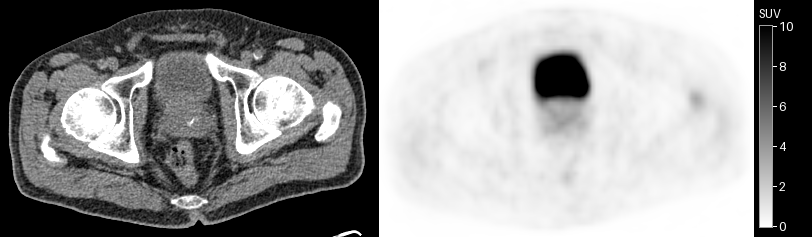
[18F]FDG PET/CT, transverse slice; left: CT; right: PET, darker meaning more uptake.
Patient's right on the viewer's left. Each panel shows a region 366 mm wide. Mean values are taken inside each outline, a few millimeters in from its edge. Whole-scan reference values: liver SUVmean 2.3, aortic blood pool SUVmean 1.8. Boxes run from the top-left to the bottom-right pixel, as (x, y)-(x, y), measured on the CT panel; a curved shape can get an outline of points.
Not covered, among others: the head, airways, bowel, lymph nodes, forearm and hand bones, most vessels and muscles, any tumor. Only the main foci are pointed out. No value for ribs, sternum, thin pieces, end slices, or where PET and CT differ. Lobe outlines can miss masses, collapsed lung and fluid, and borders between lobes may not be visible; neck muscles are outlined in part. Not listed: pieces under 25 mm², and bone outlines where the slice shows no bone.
The slice passes through the pelvis.
| Structure | Location | Uptake |
|---|---|---|
| bladder | (154, 52)-(211, 108) | peak above the display maximum of SUV 10 |
| left femoral artery | (254, 49)-(263, 59) | - |
| right femoral artery | (97, 60)-(106, 68) | - |
| left femoral vein | (241, 51)-(253, 63) | - |
| right femoral vein | (107, 57)-(119, 70) | - |
| left gluteus maximus | outline (337, 140) (347, 141) (347, 157) (342, 167) (333, 173) (281, 180) (231, 202) (217, 203) (214, 200) (218, 188) (244, 169) | mean SUV 0.7 |
| right gluteus maximus | (27, 161)-(162, 210) | mean SUV 0.7 |
| right gluteus medius | (20, 117)-(45, 157) | mean SUV 1.1 |
| left iliopsoas muscle | (266, 52)-(299, 74) | mean SUV 0.6 |
| right iliopsoas muscle | (63, 63)-(97, 82) | mean SUV 0.7 |
| left pelvic bone around the acetabulum | outline (207, 54) (229, 66) (256, 72) (262, 78) (262, 83) (248, 92) (248, 111) (276, 126) (279, 136) (251, 153) (241, 154) (237, 150) (235, 92) (225, 80) (212, 76) (204, 62) | mean SUV 0.7 |
| right pelvic bone around the acetabulum | (89, 61)-(153, 162) | mean SUV 0.7 |
| coccyx or lowest sacrum | (175, 195)-(203, 208) | - |
| left femur | (253, 76)-(340, 140) | mean SUV 0.5 |
| right femur | (60, 87)-(115, 142) and (41, 135)-(61, 162) | mean SUV 0.4 |